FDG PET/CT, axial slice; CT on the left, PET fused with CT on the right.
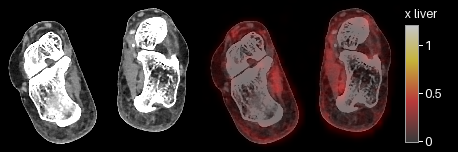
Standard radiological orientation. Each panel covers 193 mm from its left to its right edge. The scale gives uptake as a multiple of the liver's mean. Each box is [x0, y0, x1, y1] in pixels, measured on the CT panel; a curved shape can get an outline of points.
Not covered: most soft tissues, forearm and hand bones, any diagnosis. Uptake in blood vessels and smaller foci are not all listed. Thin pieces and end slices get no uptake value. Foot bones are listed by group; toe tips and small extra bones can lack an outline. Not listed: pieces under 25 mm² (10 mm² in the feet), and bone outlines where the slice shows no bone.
The slice passes through the ankles or feet.
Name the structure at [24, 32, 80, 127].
Right tarsal bones, mean uptake 0.1 times the liver's.
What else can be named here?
Left tarsal bones: [133, 17, 180, 113]; mean uptake 0.1 times the liver's